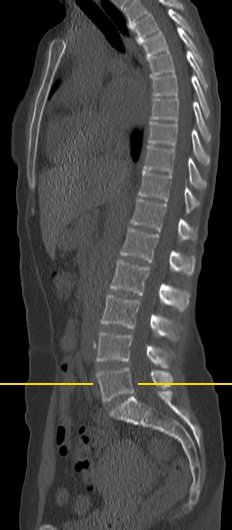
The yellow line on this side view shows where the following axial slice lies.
The slice is at L5.
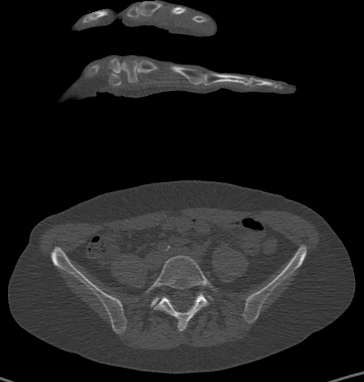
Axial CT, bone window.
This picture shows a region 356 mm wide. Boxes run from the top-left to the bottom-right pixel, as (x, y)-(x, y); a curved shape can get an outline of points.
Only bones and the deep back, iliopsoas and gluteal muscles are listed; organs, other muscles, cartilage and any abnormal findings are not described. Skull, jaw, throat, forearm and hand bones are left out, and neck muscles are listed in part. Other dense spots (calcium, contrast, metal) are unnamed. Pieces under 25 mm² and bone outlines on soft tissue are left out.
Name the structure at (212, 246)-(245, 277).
Left psoas.
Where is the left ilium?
Outline (301, 243) (306, 244) (305, 259) (266, 297) (254, 322) (247, 323) (241, 314) (247, 295) (259, 291) (279, 274).
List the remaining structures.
Right deep back muscles: (129, 309)-(177, 348)
Left gluteus medius: (266, 278)-(294, 307)
Left deep back muscles: (190, 309)-(242, 345)
Right ilium: outline (56, 244) (79, 272) (120, 300) (126, 318) (123, 334) (113, 331) (109, 314) (96, 295) (52, 262) (50, 251)
L5 vertebra: (147, 255)-(212, 293) and outline (199, 295) (209, 305) (196, 311) (186, 321) (183, 330) (178, 328) (177, 317) (155, 310) (156, 304) (166, 298) (176, 312) (183, 314) (195, 305)
Right gluteus medius: outline (59, 272) (74, 277) (102, 303) (105, 319) (101, 319) (88, 303) (62, 282)
Right psoas: (110, 254)-(148, 285)
Right iliacus: (76, 264)-(114, 293)